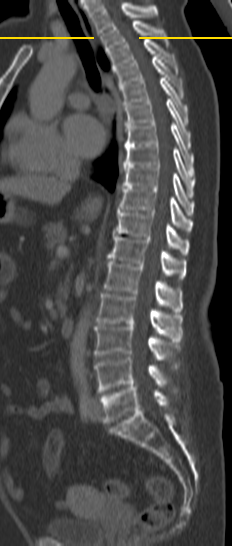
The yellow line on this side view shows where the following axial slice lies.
The slice is at T2.
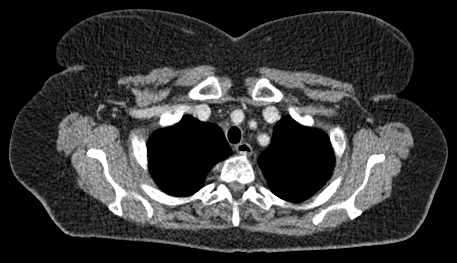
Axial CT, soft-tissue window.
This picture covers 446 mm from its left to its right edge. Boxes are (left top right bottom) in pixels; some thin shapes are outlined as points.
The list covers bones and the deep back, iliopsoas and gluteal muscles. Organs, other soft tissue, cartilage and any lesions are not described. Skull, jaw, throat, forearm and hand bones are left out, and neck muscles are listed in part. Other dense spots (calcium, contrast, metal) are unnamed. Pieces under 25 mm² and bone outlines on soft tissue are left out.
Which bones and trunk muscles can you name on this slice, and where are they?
Anatomy:
- T2: (220 156 253 182) and (233 208 238 224)
- Part of T3: (203 185 230 204) and (243 187 270 209)
- Left rib 1: (291 110 313 126)
- Left rib 2: (330 130 344 156)
- Left rib 3: (305 179 339 207) and (258 187 285 206)
- Right rib 1: (160 113 181 126)
- Right rib 2: (134 140 147 169)
- Right rib 3: outline 215,183 215,187 203,197 176,204 163,203 149,195 143,187 144,185 153,188 166,196 190,197
- Left clavicle: (253 79 283 100)
- Right clavicle: (188 78 220 98)
- Left scapula: outline 373,154 382,154 384,158 370,168 364,186 355,196 354,205 360,213 351,218 340,207 327,211 319,222 315,222 315,216 322,209 345,201 361,185 368,159
- Right scapula: outline 90,149 100,149 104,153 111,177 126,192 133,191 144,198 150,208 149,215 139,199 126,195 120,202 120,214 110,209 116,197 115,190 100,161 88,155
- Left paraspinal muscles: (242 204 270 226)
- Right paraspinal muscles: (197 202 230 224)